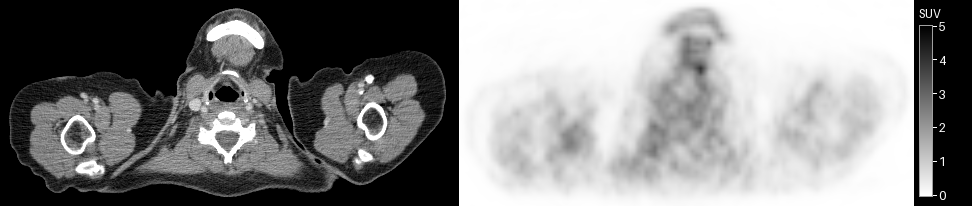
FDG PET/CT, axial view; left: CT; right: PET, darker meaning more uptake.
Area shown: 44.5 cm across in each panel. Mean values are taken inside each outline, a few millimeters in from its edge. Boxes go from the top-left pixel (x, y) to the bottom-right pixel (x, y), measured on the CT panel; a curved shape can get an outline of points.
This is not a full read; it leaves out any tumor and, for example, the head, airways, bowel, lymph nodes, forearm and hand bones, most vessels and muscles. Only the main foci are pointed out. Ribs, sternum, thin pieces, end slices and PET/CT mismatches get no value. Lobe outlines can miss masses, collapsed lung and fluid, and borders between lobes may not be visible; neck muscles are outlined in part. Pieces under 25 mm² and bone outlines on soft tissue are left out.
Level of the middle cervical spine.
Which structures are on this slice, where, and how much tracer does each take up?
Outlined structures:
Left deep back muscles (part): (236, 149) to (256, 168); SUVmean about 1.3
Right deep back muscles (part): (193, 147) to (216, 168); SUVmean about 1.6
Right clavicle: (99, 165) to (104, 174)
Left humerus: (357, 102) to (386, 141); SUVmean about 0.7
Right humerus: (61, 115) to (95, 155); SUVmean about 0.8
Left scapula: (357, 151) to (373, 163)
Right scapula: (75, 161) to (98, 174)
Cervical vertebrae (parts of two levels): (219, 112) to (235, 119) and outline (216, 120) (222, 126) (232, 126) (236, 120) (243, 129) (249, 124) (255, 126) (255, 134) (235, 150) (230, 162) (225, 163) (225, 155) (219, 153) (212, 143) (199, 140) (200, 127) (212, 130)
A focus of increased uptake lies at the level of the middle of the neck, over 4 cm in front of the spine, at (237, 65) to (244, 73); peak SUV 4.0 in this picture.